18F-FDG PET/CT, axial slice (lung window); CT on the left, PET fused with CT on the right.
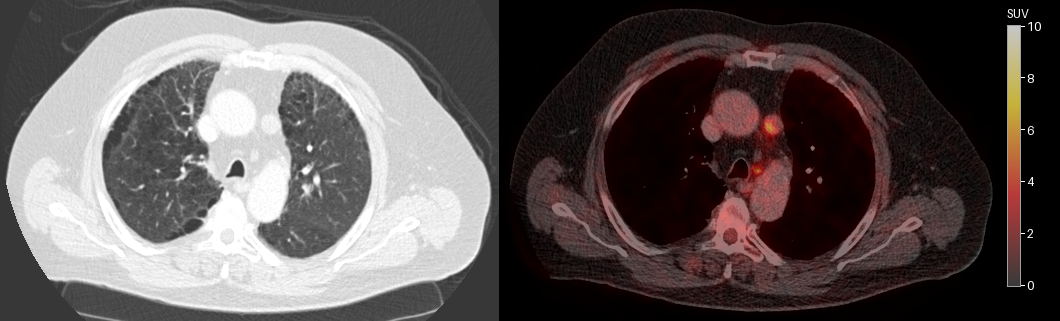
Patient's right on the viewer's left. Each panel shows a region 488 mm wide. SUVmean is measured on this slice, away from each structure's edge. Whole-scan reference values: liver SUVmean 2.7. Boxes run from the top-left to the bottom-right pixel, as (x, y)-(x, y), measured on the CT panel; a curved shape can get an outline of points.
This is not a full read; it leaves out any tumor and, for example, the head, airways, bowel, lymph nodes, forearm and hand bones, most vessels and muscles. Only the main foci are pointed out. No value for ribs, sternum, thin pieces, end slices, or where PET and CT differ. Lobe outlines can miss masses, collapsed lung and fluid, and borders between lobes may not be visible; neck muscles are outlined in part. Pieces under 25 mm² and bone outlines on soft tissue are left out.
Thoracic level.
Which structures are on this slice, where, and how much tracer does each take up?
[{"structure": "left lower lobe", "location": "(258, 211)-(340, 258)", "uptake": "SUVmean 0.5, well below the liver"}, {"structure": "left upper lobe", "location": "(278, 72)-(371, 236)", "uptake": "SUVmean 0.6, well below the liver"}, {"structure": "right upper lobe", "location": "(103, 60)-(219, 242)", "uptake": "SUVmean 0.4, well below the liver"}, {"structure": "aorta", "location": "(248, 163)-(288, 221) and (211, 91)-(256, 134)", "uptake": "SUVmean 1.6, below the liver"}, {"structure": "left deep back muscles", "location": "(231, 255)-(270, 281)", "uptake": "SUVmean 0.9"}, {"structure": "right deep back muscles", "location": "(178, 251)-(219, 278)", "uptake": "SUVmean 1.0"}, {"structure": "left scapula", "location": "outline (408, 217) (415, 218) (418, 224) (406, 231) (395, 231) (375, 250) (335, 268) (338, 262) (356, 258) (380, 244) (392, 229)"}, {"structure": "right scapula", "location": "outline (52, 203) (61, 204) (76, 221) (81, 221) (91, 236) (103, 244) (117, 247) (122, 255) (90, 238) (75, 221) (66, 216) (54, 214) (49, 208)"}, {"structure": "sternum", "location": "(241, 50)-(272, 67)"}, {"structure": "vertebrae (parts of two levels)", "location": "(221, 198)-(245, 219) and outline (220, 208) (240, 226) (243, 242) (259, 254) (259, 259) (251, 261) (236, 250) (227, 253) (217, 248) (194, 250) (192, 245) (211, 238) and (221, 262)-(227, 276)", "uptake": "SUVmean 1.7"}, {"structure": "right ribs", "location": "outline (134, 82) (136, 84) (126, 95) (125, 101) (108, 127) (101, 127) (109, 106) (127, 86) and outline (100, 197) (110, 206) (135, 242) (143, 248) (162, 251) (144, 254) (127, 245) (107, 221) and (205, 221)-(210, 230)"}, {"structure": "left ribs", "location": "(324, 75)-(362, 122) and outline (368, 209) (371, 211) (370, 218) (365, 227) (344, 251) (328, 261) and outline (249, 224) (255, 238) (281, 262) (280, 265) (266, 261) (246, 240) (244, 230)"}]
Focal uptake in the chest, left of the midline, at (262, 121)-(272, 134): peak SUV 6.0 in this picture. A focus of increased uptake lies in the chest, left of the midline, next to the aorta, at (250, 167)-(257, 173); peak SUV 5.2 in this picture.